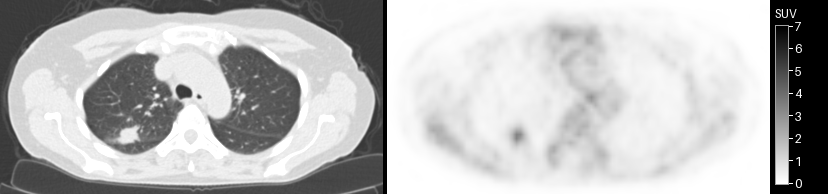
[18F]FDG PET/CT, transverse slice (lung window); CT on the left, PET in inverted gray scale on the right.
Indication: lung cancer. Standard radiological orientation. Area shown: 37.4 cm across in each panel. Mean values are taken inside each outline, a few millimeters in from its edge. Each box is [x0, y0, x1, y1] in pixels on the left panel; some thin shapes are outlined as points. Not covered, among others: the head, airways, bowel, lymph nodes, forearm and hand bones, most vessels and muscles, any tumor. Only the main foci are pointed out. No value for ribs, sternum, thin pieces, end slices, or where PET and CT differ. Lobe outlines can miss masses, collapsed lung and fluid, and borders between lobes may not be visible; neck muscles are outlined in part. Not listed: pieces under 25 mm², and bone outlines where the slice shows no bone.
The slice passes through the chest.
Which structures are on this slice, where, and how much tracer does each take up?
Anatomy and uptake:
- Left lower lobe: [208, 117, 281, 153]; SUVmean 0.5
- Right lower lobe: [114, 137, 164, 153]
- Left upper lobe: [216, 45, 300, 138]; SUVmean 0.4
- Right upper lobe: [83, 53, 183, 147]; SUVmean 0.4
- Aorta: [176, 54, 230, 116]; SUVmean 1.2
- Left deep back muscles: [194, 151, 221, 170]; SUVmean 1.3
- Right deep back muscles: [157, 151, 186, 170]; SUVmean 1.1
- Left clavicle: [210, 45, 214, 51]
- Right clavicle: [161, 42, 169, 51]
- Left scapula: outline 321,115 330,115 333,120 323,122 314,141 287,160 284,173 265,175 268,167 301,150 312,140
- Right scapula: outline 55,112 60,115 61,131 68,141 92,159 109,165 111,173 102,169 90,172 85,170 84,156 63,139 54,119 45,118 47,113
- Sternum: [164, 25, 216, 44]
- Vertebrae (parts of two levels): [179, 105, 204, 124] and outline 179,122 203,126 201,133 221,156 216,158 204,147 190,152 174,147 166,155 159,155 160,146 179,135 and [188, 162, 193, 170]
- Right ribs: [136, 47, 144, 52] and [97, 62, 109, 75] and [77, 89, 82, 107] and [77, 119, 89, 138] and [156, 124, 177, 151] and [96, 143, 116, 156]
- Left ribs: [262, 48, 280, 62] and [297, 71, 306, 95] and [297, 103, 307, 127] and [204, 125, 228, 154] and [270, 137, 290, 156]
Focal uptake in the chest, right of the midline, next to the right upper lobe and the right lower lobe, at [128, 132, 134, 140]: peak SUV 3.4 in this picture.